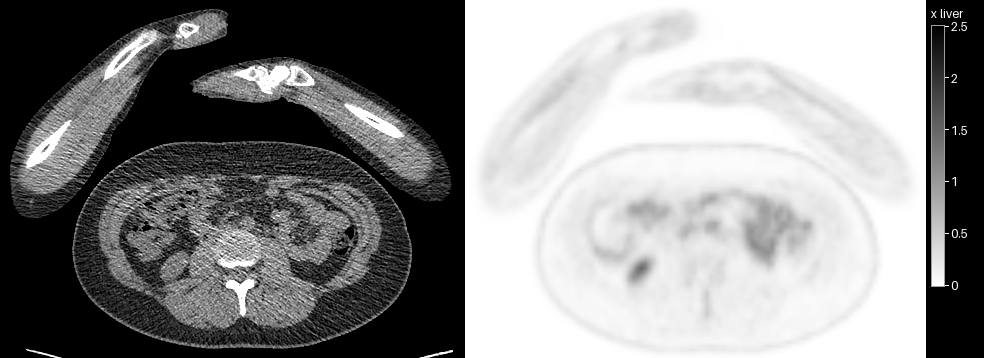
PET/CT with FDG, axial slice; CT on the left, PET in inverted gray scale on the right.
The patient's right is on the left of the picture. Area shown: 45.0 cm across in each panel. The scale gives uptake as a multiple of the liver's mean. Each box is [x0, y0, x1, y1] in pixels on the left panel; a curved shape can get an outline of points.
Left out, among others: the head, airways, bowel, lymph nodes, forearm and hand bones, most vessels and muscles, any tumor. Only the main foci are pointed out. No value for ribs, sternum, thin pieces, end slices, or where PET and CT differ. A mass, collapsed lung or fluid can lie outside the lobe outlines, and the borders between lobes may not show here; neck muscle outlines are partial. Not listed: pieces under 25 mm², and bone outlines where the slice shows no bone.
The slice passes through the abdomen.
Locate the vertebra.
At [222, 261, 251, 267] and outline 228,281 237,282 239,285 244,281 252,281 252,286 248,287 244,293 244,313 241,313 238,293 232,287 227,287.
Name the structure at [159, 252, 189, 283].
Right kidney.
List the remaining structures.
Right paraspinal muscles: [168, 288, 237, 326]; about 0.1 x liver
Left paraspinal muscles: [248, 284, 309, 324]; about 0.2 x liver
Right psoas muscle: [190, 241, 214, 276]; about 0.2 x liver
Left psoas muscle: [262, 239, 289, 273]; about 0.2 x liver
Aorta: [240, 216, 255, 231]
Left kidney: [302, 267, 311, 274]